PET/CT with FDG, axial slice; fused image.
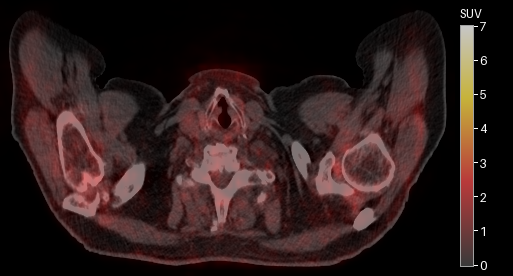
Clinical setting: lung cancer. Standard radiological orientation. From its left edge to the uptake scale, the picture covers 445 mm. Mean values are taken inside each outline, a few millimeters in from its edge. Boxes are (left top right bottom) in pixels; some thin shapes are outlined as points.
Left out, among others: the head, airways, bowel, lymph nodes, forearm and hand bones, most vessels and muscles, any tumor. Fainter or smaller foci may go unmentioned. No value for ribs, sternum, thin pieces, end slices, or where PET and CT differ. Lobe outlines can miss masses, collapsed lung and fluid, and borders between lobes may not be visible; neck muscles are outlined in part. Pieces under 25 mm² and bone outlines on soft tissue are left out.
Lower neck and top of the chest.
The right thyroid lobe is at (198 111 208 135). Left deep back muscles (230 192 256 231): SUVmean about 0.7. The right deep back muscles are at (183 187 212 226), SUVmean about 0.7. The left clavicle is at (291 141 309 178), SUVmean about 0.3. Right clavicle, (101 162 144 205), SUVmean about 0.6. Left humerus, (341 132 394 191), SUVmean about 0.7. Right humerus (57 110 104 193): SUVmean about 1.1. Left scapula, (313 153 356 195) and (354 208 374 230), SUVmean about 0.8. Right scapula, (64 186 101 217), SUVmean about 1.0. Vertebrae (parts of four levels), (204 143 231 153) and (186 149 239 182) and outline 243,171 260,171 265,182 237,187 226,203 223,224 211,230 217,221 217,208 209,180 215,188 225,189 235,174 and (178 177 193 187) and (258 194 263 201), SUVmean about 0.8. Left rib at (259 170 274 181).